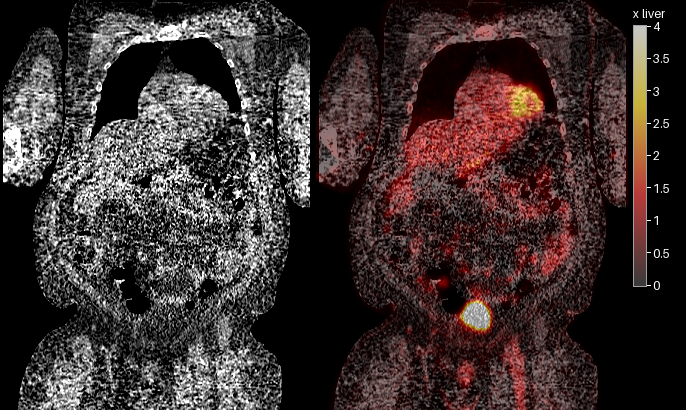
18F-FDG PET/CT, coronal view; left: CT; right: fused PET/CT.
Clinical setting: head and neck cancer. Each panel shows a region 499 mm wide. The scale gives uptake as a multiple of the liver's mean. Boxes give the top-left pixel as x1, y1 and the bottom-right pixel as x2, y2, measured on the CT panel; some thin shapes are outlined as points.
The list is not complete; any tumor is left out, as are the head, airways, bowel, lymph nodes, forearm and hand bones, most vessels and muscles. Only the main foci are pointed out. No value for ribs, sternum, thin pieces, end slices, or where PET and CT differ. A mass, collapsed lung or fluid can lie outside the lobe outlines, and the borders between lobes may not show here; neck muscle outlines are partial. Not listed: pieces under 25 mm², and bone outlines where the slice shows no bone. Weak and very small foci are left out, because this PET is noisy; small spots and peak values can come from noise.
The plane lies in the front part of the trunk.
[{"structure": "gallbladder", "location": "x1=107 y1=180 x2=131 y2=201", "uptake": "about 0.2 x liver"}, {"structure": "liver", "location": "x1=74 y1=122 x2=197 y2=214", "uptake": "mean uptake on this slice 0.9 times the whole liver's mean"}, {"structure": "middle lobe of the right lung", "location": "x1=91 y1=88 x2=142 y2=140", "uptake": "about 0.3 x liver"}, {"structure": "upper lobe of the left lung", "location": "x1=168 y1=41 x2=238 y2=113", "uptake": "about 0.2 x liver"}, {"structure": "upper lobe of the right lung", "location": "x1=102 y1=44 x2=160 y2=97", "uptake": "about 0.1 x liver"}, {"structure": "pancreas", "location": "x1=155 y1=167 x2=185 y2=195", "uptake": "about 0.5 x liver"}, {"structure": "stomach with its contents", "location": "x1=189 y1=135 x2=209 y2=154 and x1=174 y1=164 x2=177 y2=166", "uptake": "about 0.5 x liver"}, {"structure": "heart muscle", "location": "x1=188 y1=89 x2=227 y2=122", "uptake": "about 2.0 x liver"}, {"structure": "right atrium", "location": "x1=137 y1=82 x2=157 y2=115", "uptake": "about 0.8 x liver"}, {"structure": "left ventricle", "location": "x1=200 y1=95 x2=222 y2=118", "uptake": "about 2.2 x liver"}, {"structure": "right ventricle", "location": "x1=150 y1=76 x2=202 y2=125", "uptake": "about 1.1 x liver"}, {"structure": "left femoral artery", "location": "x1=196 y1=337 x2=204 y2=356"}, {"structure": "left femoral vein", "location": "x1=188 y1=343 x2=194 y2=353"}, {"structure": "portal or splenic vein", "location": "x1=142 y1=154 x2=148 y2=157"}, {"structure": "pulmonary artery", "location": "x1=176 y1=73 x2=189 y2=77"}, {"structure": "left iliopsoas muscle", "location": "x1=221 y1=322 x2=222 y2=327"}, {"structure": "right humerus", "location": "x1=4 y1=127 x2=22 y2=170", "uptake": "about 0.3 x liver"}, {"structure": "sternum", "location": "x1=157 y1=25 x2=179 y2=40 and x1=182 y1=23 x2=184 y2=28"}, {"structure": "right ribs", "location": "x1=118 y1=45 x2=125 y2=52 and x1=104 y1=63 x2=109 y2=68 and x1=96 y1=82 x2=101 y2=90 and x1=91 y1=104 x2=95 y2=112 and x1=87 y1=129 x2=90 y2=135"}, {"structure": "left ribs", "location": "x1=203 y1=32 x2=207 y2=37 and x1=215 y1=42 x2=221 y2=50 and x1=227 y1=60 x2=232 y2=66 and x1=235 y1=79 x2=239 y2=85 and x1=241 y1=100 x2=245 y2=107 and x1=244 y1=123 x2=249 y2=132 and x1=250 y1=152 x2=253 y2=159"}]
Further areas of uptake in the abdomen or pelvis: x1=143 y1=300 x2=174 y2=330; peak above the display maximum of 4 x liver.